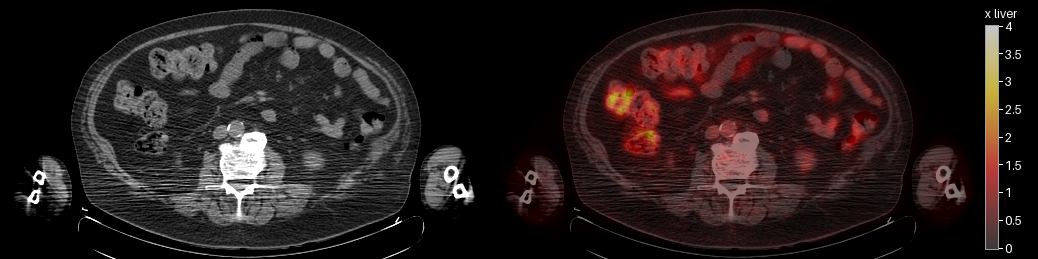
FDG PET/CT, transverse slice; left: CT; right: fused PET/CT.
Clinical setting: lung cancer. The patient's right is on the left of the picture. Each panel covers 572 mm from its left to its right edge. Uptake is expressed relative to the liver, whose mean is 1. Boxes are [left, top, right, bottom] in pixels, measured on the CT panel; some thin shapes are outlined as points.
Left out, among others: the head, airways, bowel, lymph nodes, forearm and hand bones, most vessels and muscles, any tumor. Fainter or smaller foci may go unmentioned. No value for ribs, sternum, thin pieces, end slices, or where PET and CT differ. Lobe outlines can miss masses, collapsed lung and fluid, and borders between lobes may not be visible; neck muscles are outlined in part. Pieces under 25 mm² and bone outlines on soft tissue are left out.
The slice passes through the abdomen.
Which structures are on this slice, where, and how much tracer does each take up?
| Structure | Location | Uptake |
|---|---|---|
| left kidney | [304, 151, 323, 169] | - |
| aorta | [227, 120, 244, 137] | mean uptake 0.9 times the liver's |
| inferior vena cava | [213, 125, 227, 138] | - |
| left deep back muscles | [245, 192, 300, 223] | mean uptake 0.3 times the liver's |
| right deep back muscles | [179, 193, 234, 223] | mean uptake 0.3 times the liver's |
| left psoas | [266, 152, 283, 182] | mean uptake 0.3 times the liver's |
| right psoas | [199, 153, 215, 184] | mean uptake 0.3 times the liver's |
| vertebra | outline 241,144 261,147 260,157 264,165 252,178 227,179 225,182 238,193 253,184 265,186 255,187 251,193 246,193 240,199 238,214 238,199 233,193 227,193 224,188 206,187 223,183 224,176 220,167 223,150 227,146 238,147 | mean uptake 0.7 times the liver's |
There is also increased uptake at [116, 90, 141, 113] (peak uptake 3.0 times the liver's mean), outside the named organs. Uptake is also increased at [151, 130, 162, 141] (peak uptake 2.8 times the liver's mean).